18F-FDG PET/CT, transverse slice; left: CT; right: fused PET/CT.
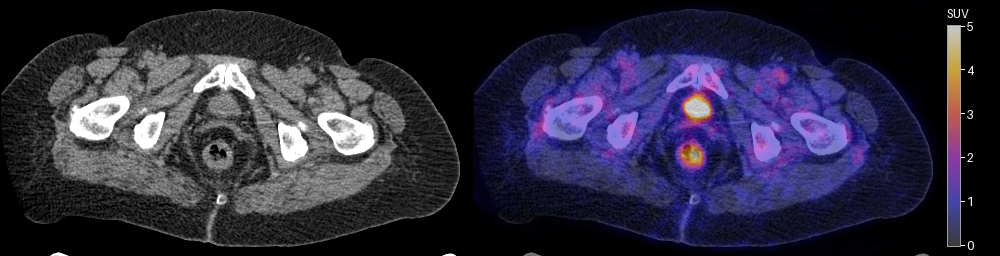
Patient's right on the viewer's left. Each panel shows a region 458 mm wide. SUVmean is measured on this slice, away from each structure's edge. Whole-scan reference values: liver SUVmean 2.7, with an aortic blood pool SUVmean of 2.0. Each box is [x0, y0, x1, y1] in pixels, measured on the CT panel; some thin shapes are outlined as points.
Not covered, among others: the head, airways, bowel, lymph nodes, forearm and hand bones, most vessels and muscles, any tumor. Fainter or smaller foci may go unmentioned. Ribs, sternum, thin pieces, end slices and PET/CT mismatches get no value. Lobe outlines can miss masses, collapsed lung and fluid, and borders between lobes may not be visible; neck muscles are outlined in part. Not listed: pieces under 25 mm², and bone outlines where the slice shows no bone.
Pelvis.
| Structure | Location | Uptake |
|---|---|---|
| bladder | [210, 99, 235, 112] | - |
| left gluteus maximus | [237, 152, 385, 213] | mean SUV 0.7 |
| right gluteus maximus | [58, 143, 196, 204] | mean SUV 0.6 |
| left iliopsoas muscle | [318, 86, 344, 108] | mean SUV 1.1 |
| right iliopsoas muscle | [107, 68, 137, 91] | mean SUV 1.1 |
| left ischium | [278, 122, 307, 161] | mean SUV 1.5 |
| left pubis | [226, 63, 254, 98] | mean SUV 1.7 |
| right ischium | [134, 112, 163, 148] | mean SUV 1.5 |
| right pubis | [194, 65, 225, 91] | mean SUV 1.4 |
| coccyx or lowest sacrum | [217, 194, 223, 204] | - |
| left femur | [317, 112, 373, 154] | mean SUV 1.2 |
| right femur | [70, 95, 129, 139] | mean SUV 1.2 |
There is also increased uptake at [216, 149, 226, 160] (peak above the display maximum of SUV 5), outside the named organs.